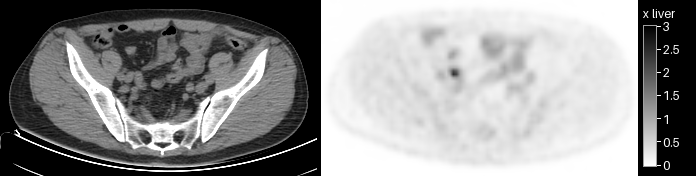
FDG PET/CT, axial view; left: CT; right: PET, darker meaning more uptake.
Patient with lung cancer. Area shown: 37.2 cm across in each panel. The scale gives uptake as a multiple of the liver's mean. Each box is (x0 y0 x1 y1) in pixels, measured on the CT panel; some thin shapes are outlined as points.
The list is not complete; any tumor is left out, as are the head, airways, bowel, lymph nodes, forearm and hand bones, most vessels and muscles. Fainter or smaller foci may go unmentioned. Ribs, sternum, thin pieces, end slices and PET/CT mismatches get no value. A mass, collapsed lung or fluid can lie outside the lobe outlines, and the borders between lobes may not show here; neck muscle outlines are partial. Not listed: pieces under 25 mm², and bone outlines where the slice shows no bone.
The slice passes through the pelvis.
[{"structure": "left iliac artery", "location": "(204 74 212 83)"}, {"structure": "right iliac artery", "location": "(117 72 123 79)"}, {"structure": "left iliac vein", "location": "(195 81 208 92)"}, {"structure": "right iliac vein", "location": "(124 74 132 82)"}, {"structure": "right paraspinal muscles", "location": "(139 147 155 153)"}, {"structure": "left gluteus maximus", "location": "outline 267,116 277,116 278,120 265,132 215,150 201,151 224,131", "uptake": "about 0.2 x liver"}, {"structure": "right gluteus maximus", "location": "outline 46,107 64,109 90,121 128,150 109,148 65,130 49,118 45,112", "uptake": "about 0.3 x liver"}, {"structure": "left gluteus medius", "location": "outline 284,56 292,67 291,95 287,105 283,109 263,112 227,125 225,123 233,113 273,80", "uptake": "about 0.3 x liver"}, {"structure": "right gluteus medius", "location": "(32 48 97 118)", "uptake": "about 0.3 x liver"}, {"structure": "left gluteus minimus", "location": "outline 275,52 282,56 272,80 254,95 243,99 243,95 261,78 267,57", "uptake": "about 0.3 x liver"}, {"structure": "right gluteus minimus", "location": "outline 56,43 62,47 67,66 85,91 86,97 76,92 59,74 53,55", "uptake": "about 0.4 x liver"}, {"structure": "left iliopsoas muscle", "location": "(209 41 265 89)", "uptake": "about 0.2 x liver"}, {"structure": "right iliopsoas muscle", "location": "(68 34 120 85)", "uptake": "about 0.3 x liver"}, {"structure": "left iliac bone", "location": "outline 264,50 267,51 258,81 237,100 211,137 202,141 202,122 210,99 239,83", "uptake": "about 0.5 x liver"}, {"structure": "right iliac bone", "location": "outline 66,43 74,49 85,70 114,99 123,129 119,139 110,132 88,92 72,74", "uptake": "about 0.5 x liver"}, {"structure": "sacrum", "location": "outline 205,100 207,103 201,115 198,135 189,148 180,145 185,136 181,129 172,134 172,140 178,146 166,149 162,154 160,150 147,146 152,141 152,135 146,129 137,132 144,145 133,147 126,139 117,101 127,116 141,125 177,125 193,118", "uptake": "about 0.5 x liver"}]
There is also increased uptake at (131 71 135 74) (up to 2.4 x liver), outside the named organs.